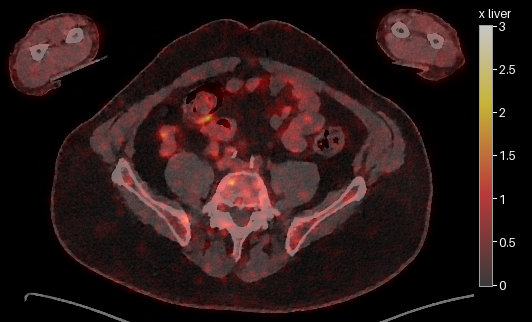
18F-FDG PET/CT, axial view; PET fused with CT.
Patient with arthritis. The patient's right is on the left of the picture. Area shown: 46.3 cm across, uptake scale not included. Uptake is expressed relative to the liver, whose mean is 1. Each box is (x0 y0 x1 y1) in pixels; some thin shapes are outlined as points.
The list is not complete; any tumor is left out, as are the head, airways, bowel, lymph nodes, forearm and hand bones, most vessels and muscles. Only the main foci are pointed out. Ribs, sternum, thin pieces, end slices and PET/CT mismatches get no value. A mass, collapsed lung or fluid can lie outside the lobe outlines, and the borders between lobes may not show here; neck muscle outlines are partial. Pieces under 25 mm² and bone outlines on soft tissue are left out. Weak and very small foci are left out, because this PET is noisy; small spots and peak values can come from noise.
Lower abdomen, at the iliac crests.
Anatomy and uptake:
- Left common iliac artery: (250 156 262 169)
- Right common iliac artery: (225 147 236 160)
- Left common iliac vein: (230 159 250 170)
- Right common iliac vein: (216 159 229 170)
- Left deep back muscles: (243 236 282 278); mean uptake 0.2 times the liver's
- Right deep back muscles: (191 228 230 273); mean uptake 0.2 times the liver's
- Left gluteus medius: outline 351,204 358,205 358,209 343,226 319,240 305,241 317,225; mean uptake 0.2 times the liver's
- Right gluteus medius: outline 119,190 129,191 158,214 169,228 169,237 163,237 140,220 123,203; mean uptake 0.2 times the liver's
- Left psoas: (271 162 315 206); mean uptake 0.2 times the liver's
- Right psoas: (166 154 213 201); mean uptake 0.2 times the liver's
- Right iliacus: (143 184 173 204)
- Left ilium: outline 360,173 368,187 365,194 318,221 302,239 297,251 287,255 284,242 294,218 316,215 331,206; mean uptake 0.6 times the liver's
- Right ilium: outline 120,156 127,161 136,182 152,199 185,212 190,224 188,246 180,245 161,215 124,185 112,180 109,173; mean uptake 0.5 times the liver's
- Vertebra: (206 172 277 215) and outline 223,213 230,215 238,229 247,226 252,215 263,226 263,229 249,232 243,238 236,261 232,258 234,242 231,236 214,228; mean uptake 0.8 times the liver's